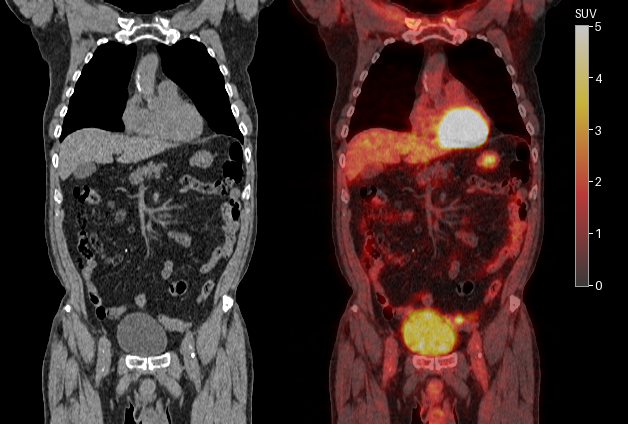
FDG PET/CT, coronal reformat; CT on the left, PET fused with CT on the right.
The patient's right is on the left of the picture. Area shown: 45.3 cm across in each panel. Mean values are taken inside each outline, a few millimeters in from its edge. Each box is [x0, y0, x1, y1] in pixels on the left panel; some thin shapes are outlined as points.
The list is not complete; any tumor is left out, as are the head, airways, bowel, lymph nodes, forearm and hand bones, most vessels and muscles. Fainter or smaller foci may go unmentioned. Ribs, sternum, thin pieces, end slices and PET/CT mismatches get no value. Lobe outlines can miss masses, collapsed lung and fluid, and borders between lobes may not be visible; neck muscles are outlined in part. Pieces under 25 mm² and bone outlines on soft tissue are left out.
The plane lies in the front part of the trunk.
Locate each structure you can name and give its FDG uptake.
[{"structure": "bladder", "location": "[117, 317, 166, 355]", "uptake": "SUV up to 5.0 here"}, {"structure": "gallbladder", "location": "[73, 161, 95, 177]", "uptake": "mean SUV 1.4"}, {"structure": "liver", "location": "[59, 128, 172, 179]", "uptake": "mean SUV 2.4"}, {"structure": "lower lobe of the left lung", "location": "[215, 129, 241, 140]"}, {"structure": "lower lobe of the right lung", "location": "[61, 133, 64, 138]"}, {"structure": "middle lobe of the right lung", "location": "[62, 88, 127, 134]", "uptake": "mean SUV 0.3"}, {"structure": "upper lobe of the left lung", "location": "[157, 39, 237, 130]", "uptake": "mean SUV 0.2"}, {"structure": "upper lobe of the right lung", "location": "[75, 43, 134, 91]", "uptake": "mean SUV 0.2"}, {"structure": "pancreas", "location": "[129, 161, 162, 183]", "uptake": "mean SUV 0.9"}, {"structure": "stomach with its contents", "location": "[193, 150, 211, 166]", "uptake": "mean SUV 3.1"}, {"structure": "heart muscle", "location": "outline 181,99 197,107 204,120 204,128 201,134 197,138 185,140 184,142 171,138 165,132 160,119 165,107", "uptake": "above the display maximum of SUV 5"}, {"structure": "right atrium", "location": "[121, 94, 145, 132]", "uptake": "mean SUV 1.6"}, {"structure": "left ventricle", "location": "[172, 107, 199, 136]", "uptake": "above the display maximum of SUV 5"}, {"structure": "right ventricle", "location": "[139, 92, 180, 140]", "uptake": "mean SUV 4.9"}, {"structure": "aorta", "location": "[135, 54, 157, 106]", "uptake": "mean SUV 1.1"}, {"structure": "left external iliac or femoral artery", "location": "[186, 332, 198, 370]"}, {"structure": "right external iliac or femoral artery", "location": "[97, 336, 105, 370]", "uptake": "mean SUV 1.6"}, {"structure": "left external iliac or femoral vein", "location": "[181, 340, 192, 369]", "uptake": "mean SUV 1.4"}, {"structure": "right external iliac or femoral vein", "location": "[104, 341, 110, 367]", "uptake": "mean SUV 1.3"}, {"structure": "pulmonary artery", "location": "[157, 81, 176, 91]", "uptake": "mean SUV 1.4"}, {"structure": "left iliopsoas muscle", "location": "[198, 306, 220, 363]", "uptake": "mean SUV 0.7"}, {"structure": "right iliopsoas muscle", "location": "[74, 321, 95, 361]", "uptake": "mean SUV 0.7"}, {"structure": "left pubis", "location": "[148, 353, 169, 370]", "uptake": "mean SUV 1.5"}, {"structure": "left iliac bone", "location": "[223, 295, 231, 310]"}, {"structure": "right pubis", "location": "[125, 355, 145, 369]", "uptake": "mean SUV 1.6"}, {"structure": "right iliac bone", "location": "[66, 306, 68, 310]"}, {"structure": "left clavicle", "location": "[160, 19, 167, 27]"}, {"structure": "right clavicle", "location": "[118, 19, 133, 29]"}, {"structure": "sternum", "location": "[127, 21, 167, 42]"}, {"structure": "right ribs", "location": "[116, 30, 126, 42] and [98, 39, 106, 44] and [85, 54, 91, 63] and [73, 71, 80, 80] and [66, 88, 72, 97] and [60, 107, 66, 117] and [55, 126, 60, 136] and [52, 154, 58, 166] and [55, 189, 58, 200]"}, {"structure": "left ribs", "location": "[168, 28, 178, 42] and [190, 36, 198, 40] and [207, 49, 213, 57] and [219, 66, 225, 74] and [224, 84, 231, 97] and [231, 105, 237, 117] and [240, 124, 246, 134] and [244, 148, 249, 160] and [242, 186, 249, 194]"}]
Increased uptake in or close to the bladder lies at [126, 338, 136, 348], [137, 311, 143, 318] and [149, 343, 159, 350]; brightest of these: peak above the display maximum of SUV 5.
There is also increased uptake at [170, 317, 173, 322] (peak above the display maximum of SUV 5), outside the named organs.